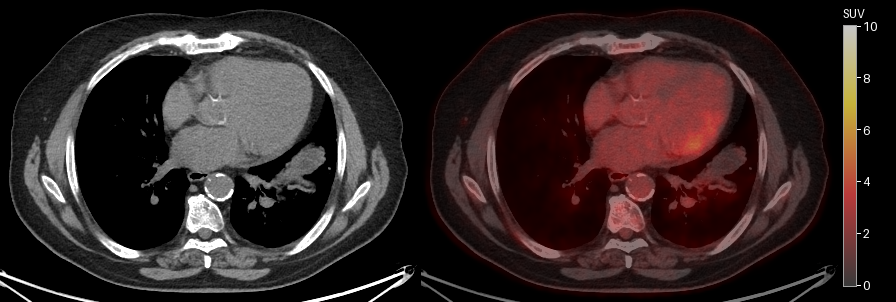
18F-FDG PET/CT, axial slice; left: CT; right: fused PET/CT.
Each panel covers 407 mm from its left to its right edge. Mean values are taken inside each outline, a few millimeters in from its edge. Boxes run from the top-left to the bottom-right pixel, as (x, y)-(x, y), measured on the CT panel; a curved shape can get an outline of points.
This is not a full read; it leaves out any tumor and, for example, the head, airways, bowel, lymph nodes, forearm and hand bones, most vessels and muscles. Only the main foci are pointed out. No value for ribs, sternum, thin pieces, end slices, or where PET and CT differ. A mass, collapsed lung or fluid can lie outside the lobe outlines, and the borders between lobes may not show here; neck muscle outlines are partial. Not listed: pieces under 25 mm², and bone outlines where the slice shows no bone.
The slice passes through the chest.
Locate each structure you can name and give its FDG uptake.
| Structure | Location | Uptake |
|---|---|---|
| left lower lobe | (230, 164)-(331, 247) | SUVmean 1.2 |
| right lower lobe | (76, 139)-(187, 249) | SUVmean 0.8 |
| right middle lobe | (76, 56)-(187, 147) | SUVmean 0.7 |
| left upper lobe | (309, 97)-(335, 181) and (267, 145)-(300, 166) | SUVmean 0.6 |
| myocardium | outline (278, 64) (293, 65) (307, 76) (311, 86) (309, 111) (301, 129) (288, 144) (272, 153) (254, 153) (248, 146) (278, 137) (295, 118) (302, 99) (301, 82) (294, 73) (280, 71) (262, 79) (241, 103) (229, 101) (228, 96) (253, 74) | SUVmean 2.4 |
| left atrium | (175, 125)-(245, 169) | SUVmean 2.3 |
| right atrium | (161, 81)-(198, 128) | SUVmean 2.1 |
| left ventricle | (221, 72)-(301, 145) | SUVmean 2.4 |
| right ventricle | (192, 57)-(274, 95) | SUVmean 1.9 |
| aorta | (204, 173)-(234, 198) and (199, 102)-(212, 118) | SUVmean 2.1 |
| left deep back muscles | (213, 250)-(251, 268) | SUVmean 0.9 |
| right deep back muscles | (162, 250)-(201, 269) | SUVmean 0.9 |
| left scapula | (344, 182)-(369, 209) | - |
| right scapula | (43, 177)-(63, 201) | - |
| sternum | (189, 37)-(226, 53) | - |
| vertebrae (parts of two levels) | (187, 195)-(222, 232) and (175, 238)-(226, 254) and (204, 255)-(209, 267) | SUVmean 2.0 |
| right ribs | outline (128, 52) (90, 90) (87, 90) (90, 81) (98, 71) (115, 58) and (67, 140)-(77, 201) and (103, 241)-(141, 257) | - |
| left ribs | (312, 66)-(333, 97) and (338, 135)-(345, 177) and outline (327, 215) (329, 215) (328, 220) (315, 239) (296, 253) (285, 253) (300, 242) | - |